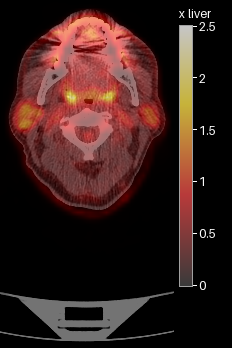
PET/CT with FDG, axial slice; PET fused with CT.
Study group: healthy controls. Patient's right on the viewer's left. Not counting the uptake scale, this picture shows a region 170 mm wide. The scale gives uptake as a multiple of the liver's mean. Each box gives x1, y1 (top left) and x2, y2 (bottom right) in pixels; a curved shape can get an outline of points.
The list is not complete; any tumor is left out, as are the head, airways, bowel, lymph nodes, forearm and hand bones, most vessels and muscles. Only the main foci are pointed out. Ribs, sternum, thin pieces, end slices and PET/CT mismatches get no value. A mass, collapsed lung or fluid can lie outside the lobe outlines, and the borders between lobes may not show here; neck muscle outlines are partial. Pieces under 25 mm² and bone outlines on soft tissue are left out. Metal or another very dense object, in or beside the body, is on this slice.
Level of the upper cervical spine.
The cervical vertebra is at x1=62 y1=109 x2=110 y2=159, mean uptake 0.4 times the liver's.
There is a focus of increased uptake at the level of the upper neck, right of the midline, in front of the spine (peak uptake 2.1 times the liver's mean), at x1=65 y1=90 x2=77 y2=102. There is a focus of increased uptake at the level of the upper neck, left of the midline, in front of the spine (peak uptake 2.0 times the liver's mean), at x1=100 y1=91 x2=114 y2=100. There is a focus of increased uptake at the level of the upper neck, far right of the midline (peak uptake 1.5 times the liver's mean), at x1=23 y1=107 x2=29 y2=114. Focal uptake at the level of the upper neck, far right of the midline, at x1=20 y1=120 x2=29 y2=127: peak uptake 1.5 times the liver's mean.